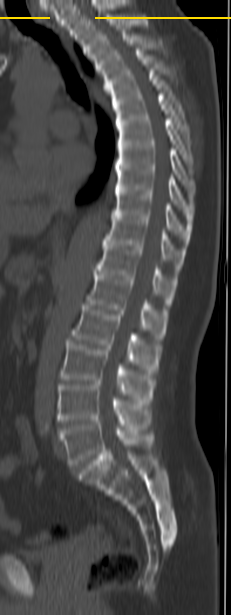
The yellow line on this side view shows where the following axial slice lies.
Level: T1.
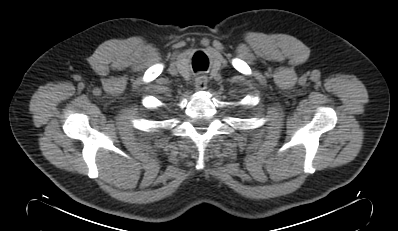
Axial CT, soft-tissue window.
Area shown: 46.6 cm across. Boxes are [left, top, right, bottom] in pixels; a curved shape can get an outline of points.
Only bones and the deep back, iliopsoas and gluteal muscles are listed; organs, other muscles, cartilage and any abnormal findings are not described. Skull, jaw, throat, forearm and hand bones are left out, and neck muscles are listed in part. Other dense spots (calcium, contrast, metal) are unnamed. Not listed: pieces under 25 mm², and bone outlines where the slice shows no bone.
Structures:
Part of C7: [192, 92, 210, 98]
T1: [185, 99, 215, 117]
Part of T2: outline 216,120 232,131 214,134 208,140 203,147 202,167 197,168 199,147 196,142 189,135 175,135 172,131 187,122 196,133 203,135
Left rib 1: [213, 96, 258, 106]
Left rib 2: [222, 118, 265, 129]
Right rib 1: [143, 97, 161, 108] and [181, 100, 186, 106]
Right rib 2: [133, 116, 183, 131]
Left clavicle: [233, 59, 250, 74]
Right clavicle: [143, 65, 161, 82]
Right humerus: [65, 111, 83, 123]
Left scapula: outline 322,107 335,113 336,123 318,137 312,161 314,169 308,172 304,169 306,151 303,146 288,146 283,150 281,148
Right scapula: outline 84,116 88,118 92,128 108,135 112,144 122,153 112,149 100,149 95,155 95,177 88,174 83,158 83,142 67,135 63,128 65,122 75,124
Left paraspinal muscles: [207, 136, 235, 167]
Right paraspinal muscles: [168, 137, 196, 168]